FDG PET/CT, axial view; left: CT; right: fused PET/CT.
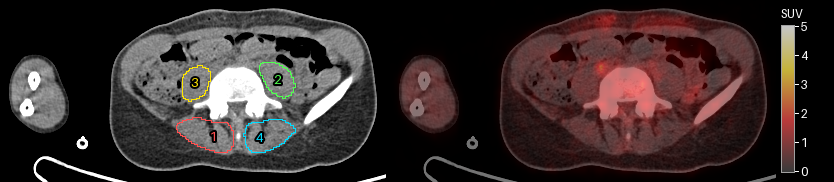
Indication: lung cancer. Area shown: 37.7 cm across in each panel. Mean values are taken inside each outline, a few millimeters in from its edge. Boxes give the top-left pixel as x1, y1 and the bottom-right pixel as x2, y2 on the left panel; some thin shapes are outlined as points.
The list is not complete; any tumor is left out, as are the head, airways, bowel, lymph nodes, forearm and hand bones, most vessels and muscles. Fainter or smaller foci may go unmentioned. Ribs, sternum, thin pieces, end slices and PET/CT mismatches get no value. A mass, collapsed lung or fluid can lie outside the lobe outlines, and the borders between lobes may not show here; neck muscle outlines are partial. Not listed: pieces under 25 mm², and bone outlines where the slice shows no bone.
Level of the iliac crests.
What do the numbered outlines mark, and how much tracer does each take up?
1: right deep back muscles, SUVmean about 0.5
2: left psoas, SUVmean about 0.8
3: right psoas, SUVmean about 0.7
4: left deep back muscles, SUVmean about 0.5
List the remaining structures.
Right iliac vein: x1=212 y1=63 x2=218 y2=69
Left ilium: outline 350,75 351,83 342,97 322,115 304,123 310,110; SUVmean about 1.1
Vertebra: x1=194 y1=69 x2=280 y2=118; SUVmean about 1.5